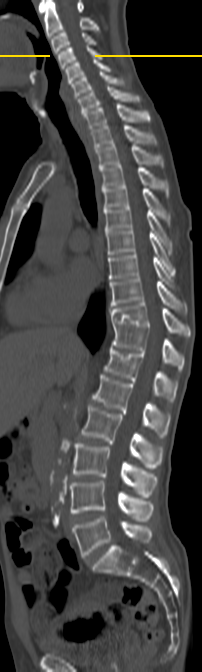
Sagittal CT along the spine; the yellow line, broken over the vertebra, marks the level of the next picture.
Level: C4.
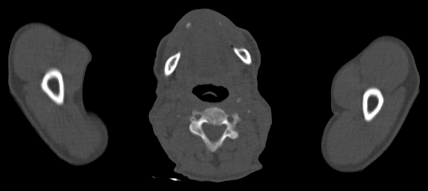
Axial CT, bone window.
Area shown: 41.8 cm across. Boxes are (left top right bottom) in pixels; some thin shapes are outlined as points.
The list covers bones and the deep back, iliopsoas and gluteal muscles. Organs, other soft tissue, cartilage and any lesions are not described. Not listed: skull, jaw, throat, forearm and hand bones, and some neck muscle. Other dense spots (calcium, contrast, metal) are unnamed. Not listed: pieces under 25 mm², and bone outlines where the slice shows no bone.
The C4 vertebra is at (189 108 239 150). The left humerus is at (362 86 383 122). Right humerus: (41 66 64 105).